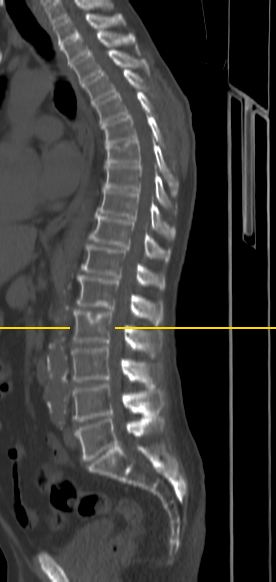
Sagittal CT along the spine; the yellow line, broken over the vertebra, marks the level of the next picture.
The slice is at L2.
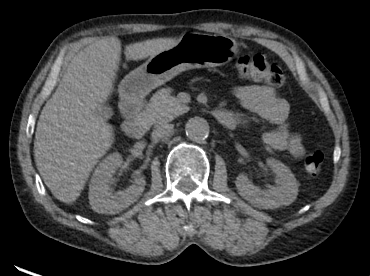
Transverse CT slice, soft-tissue window.
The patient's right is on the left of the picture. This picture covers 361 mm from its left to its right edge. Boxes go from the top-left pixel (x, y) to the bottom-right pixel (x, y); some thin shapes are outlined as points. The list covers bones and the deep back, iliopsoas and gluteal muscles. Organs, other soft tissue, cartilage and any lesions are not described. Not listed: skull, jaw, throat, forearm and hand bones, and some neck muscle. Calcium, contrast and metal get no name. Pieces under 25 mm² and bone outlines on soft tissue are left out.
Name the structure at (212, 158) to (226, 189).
Left psoas.
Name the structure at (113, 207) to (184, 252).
Right deep back muscles.
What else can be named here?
Right 11th rib: (36, 175) to (43, 193)
Right psoas: (151, 162) to (161, 189)
Right 10th rib: (26, 117) to (33, 134)
Left deep back muscles: (195, 204) to (261, 252)
Left 11th rib: (334, 149) to (340, 161)
L2 vertebra: (146, 144) to (229, 207)
Right 12th rib: (77, 216) to (90, 223)
Left 12th rib: (300, 206) to (308, 212)